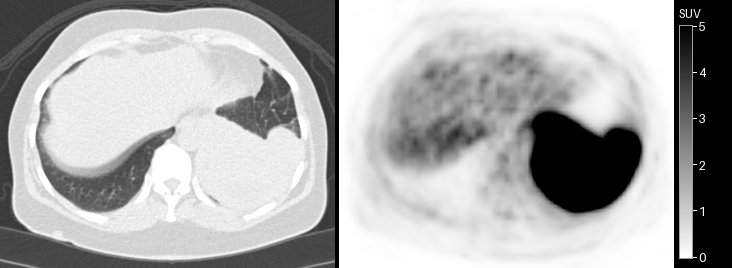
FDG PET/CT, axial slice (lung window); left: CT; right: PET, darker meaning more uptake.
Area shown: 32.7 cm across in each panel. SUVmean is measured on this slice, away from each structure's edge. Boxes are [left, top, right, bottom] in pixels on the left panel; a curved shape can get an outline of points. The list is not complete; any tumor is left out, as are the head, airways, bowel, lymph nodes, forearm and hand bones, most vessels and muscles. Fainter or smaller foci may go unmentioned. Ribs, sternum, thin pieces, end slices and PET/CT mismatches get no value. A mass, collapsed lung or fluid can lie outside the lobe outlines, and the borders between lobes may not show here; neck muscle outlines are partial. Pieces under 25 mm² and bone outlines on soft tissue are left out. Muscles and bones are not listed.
Level of the lung bases and upper abdomen.
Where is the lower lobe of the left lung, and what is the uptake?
At [216, 84, 300, 142]; mean SUV 0.5, well below the liver.
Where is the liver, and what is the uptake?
At [47, 45, 212, 164]; mean SUV 2.2.
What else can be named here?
Aorta: [177, 127, 203, 150]
IVC: [147, 114, 175, 130]; mean SUV 1.7, below the liver
Middle lobe of the right lung: [65, 59, 84, 73]
Lower lobe of the right lung: outline 48,88 44,103 49,123 41,128 42,141 53,159 71,170 101,167 148,134 175,128 172,135 153,151 143,183 123,206 106,212 82,209 60,195 43,172 36,146 36,130 40,100; mean SUV 0.6, well below the liver
Upper lobe of the left lung: [262, 62, 286, 84]
Increased uptake in the chest, left of the midline, next to the lower lobe of the left lung covers [190, 111, 302, 212] (peak above the display maximum of SUV 5).